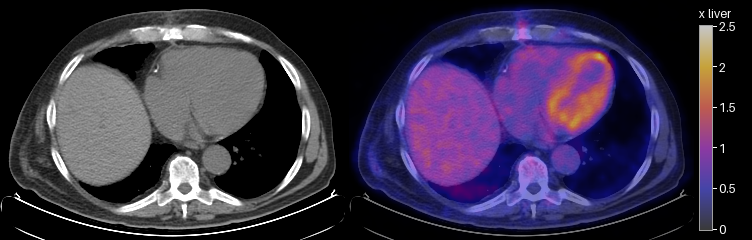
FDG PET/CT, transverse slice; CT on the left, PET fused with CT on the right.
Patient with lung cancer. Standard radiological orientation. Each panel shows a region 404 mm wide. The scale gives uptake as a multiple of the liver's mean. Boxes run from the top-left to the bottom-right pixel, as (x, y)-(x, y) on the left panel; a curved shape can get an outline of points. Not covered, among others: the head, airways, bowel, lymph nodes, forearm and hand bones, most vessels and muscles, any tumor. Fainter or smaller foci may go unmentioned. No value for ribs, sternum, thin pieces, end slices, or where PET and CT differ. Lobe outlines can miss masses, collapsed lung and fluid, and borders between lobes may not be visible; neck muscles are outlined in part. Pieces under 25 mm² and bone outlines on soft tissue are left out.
Lower chest and upper abdomen.
Liver, (57, 66)-(150, 185), mean uptake on this slice 1.0 times the whole liver's mean. Left lower lobe, (215, 102)-(300, 197), mean uptake 0.2 times the liver's. Right lower lobe outline (163, 144) (172, 145) (175, 149) (159, 166) (156, 183) (143, 196) (125, 202) (107, 201) (94, 196) (82, 185) (103, 188) (126, 179) (145, 160) (153, 145): mean uptake 0.6 times the liver's. Right middle lobe, (96, 44)-(153, 74), mean uptake 0.2 times the liver's. Left upper lobe, (262, 51)-(295, 108), mean uptake 0.2 times the liver's. Myocardium outline (238, 52) (252, 55) (262, 66) (262, 94) (257, 106) (244, 121) (232, 128) (215, 131) (210, 128) (211, 125) (231, 116) (250, 98) (257, 77) (254, 65) (245, 58) (227, 64) (200, 96) (196, 114) (191, 107) (190, 95) (195, 84) (214, 64): mean uptake 1.2 times the liver's. The left atrium is at (191, 120)-(206, 134). Right atrium, (143, 75)-(187, 132), mean uptake 0.8 times the liver's. The left ventricle is at (197, 59)-(256, 125), mean uptake 1.2 times the liver's. The right ventricle is at (162, 46)-(234, 97), mean uptake 0.8 times the liver's. Aorta (203, 144)-(231, 174): mean uptake 0.7 times the liver's. The inferior vena cava is at (168, 126)-(180, 135). Left deep back muscles, (188, 202)-(228, 216), mean uptake 0.4 times the liver's. The right deep back muscles are at (144, 201)-(180, 216), mean uptake 0.4 times the liver's. The sternum is at (162, 28)-(184, 39). Vertebrae (parts of two levels), (157, 157)-(212, 205) and (182, 204)-(185, 215), mean uptake 0.7 times the liver's. The right ribs are at (60, 56)-(80, 82) and (47, 102)-(54, 128) and (52, 152)-(68, 180) and outline (164, 180) (167, 181) (168, 187) (151, 202) (132, 210) (121, 211) (122, 207) (137, 203) (151, 195) (161, 186). Left ribs at outline (282, 59) (284, 59) (295, 71) (300, 84) (299, 88) (296, 88) (282, 65) and (302, 110)-(309, 138) and (277, 159)-(301, 191) and outline (203, 177) (216, 190) (232, 197) (240, 204) (233, 204) (214, 197) (208, 188) (200, 184).